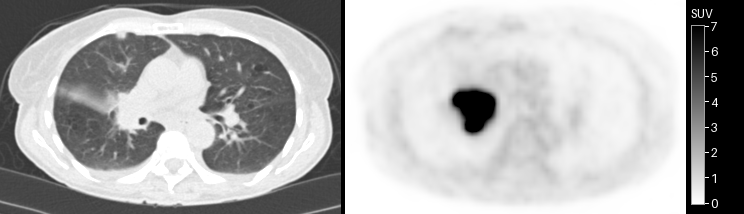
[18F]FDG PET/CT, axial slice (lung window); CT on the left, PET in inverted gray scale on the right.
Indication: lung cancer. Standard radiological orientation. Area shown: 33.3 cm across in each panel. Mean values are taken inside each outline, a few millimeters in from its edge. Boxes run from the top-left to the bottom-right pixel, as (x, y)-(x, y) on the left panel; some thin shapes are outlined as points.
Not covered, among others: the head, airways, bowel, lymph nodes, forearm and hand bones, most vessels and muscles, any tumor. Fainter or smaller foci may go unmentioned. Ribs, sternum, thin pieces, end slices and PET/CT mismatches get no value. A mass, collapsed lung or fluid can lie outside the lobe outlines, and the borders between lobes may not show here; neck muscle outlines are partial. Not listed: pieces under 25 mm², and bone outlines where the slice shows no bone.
Thoracic level.
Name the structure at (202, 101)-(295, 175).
Left lower lobe, SUVmean 0.5.
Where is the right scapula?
At (33, 131)-(66, 167).
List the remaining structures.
Right lower lobe: (53, 107)-(164, 169); SUVmean 0.6
Aorta: (147, 58)-(175, 89) and (187, 121)-(214, 147); SUVmean 1.3
Pulmonary artery: outline (189, 58) (197, 61) (201, 68) (201, 84) (197, 91) (179, 95) (149, 114) (125, 117) (125, 110) (132, 105) (168, 98) (178, 80) (179, 64) and (227, 113)-(237, 123); SUVmean 1.3
Right ribs: (84, 25)-(112, 44) and (48, 78)-(57, 95) and (45, 112)-(51, 127) and (53, 136)-(63, 152) and outline (155, 152) (158, 155) (158, 161) (141, 180) (133, 182) (119, 180) (142, 169) (151, 160) and (73, 161)-(98, 181)
Right upper lobe: (53, 33)-(169, 121); SUVmean 0.7
Left deep back muscles: (176, 179)-(215, 197); SUVmean 0.9
Right deep back muscles: (139, 178)-(166, 194); SUVmean 0.8
Sternum: (151, 23)-(183, 33)
Left ribs: (221, 28)-(257, 41) and (290, 72)-(300, 92) and (296, 110)-(301, 126) and (282, 138)-(292, 157) and outline (190, 155) (204, 170) (221, 178) (221, 182) (204, 181) (188, 161) and (244, 167)-(271, 184)
Left scapula: (276, 134)-(314, 172)
Left upper lobe: (167, 35)-(294, 112); SUVmean 0.4
Vertebrae (parts of two levels): (158, 132)-(189, 157) and (153, 158)-(168, 172) and (179, 165)-(191, 172) and (156, 172)-(188, 189)
Focal uptake in the right lung field, in or next to the right upper lobe, at (104, 86)-(150, 135): peak above SUV 7, the top of the scale.